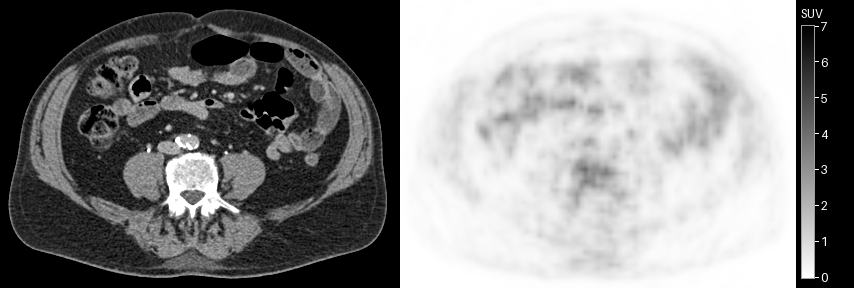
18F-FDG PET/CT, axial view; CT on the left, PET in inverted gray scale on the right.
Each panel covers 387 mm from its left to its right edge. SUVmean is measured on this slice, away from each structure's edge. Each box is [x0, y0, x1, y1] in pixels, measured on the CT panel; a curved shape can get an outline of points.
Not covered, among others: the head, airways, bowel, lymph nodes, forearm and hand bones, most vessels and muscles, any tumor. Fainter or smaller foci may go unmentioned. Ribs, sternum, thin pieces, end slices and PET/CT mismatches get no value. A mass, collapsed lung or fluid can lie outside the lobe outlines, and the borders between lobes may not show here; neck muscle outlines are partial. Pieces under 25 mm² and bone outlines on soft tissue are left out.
Abdomen.
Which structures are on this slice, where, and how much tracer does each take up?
| Structure | Location | Uptake |
|---|---|---|
| aorta | [186, 135, 196, 146] | - |
| left common iliac artery | [190, 138, 196, 146] | - |
| right common iliac artery | [176, 135, 187, 145] | - |
| inferior vena cava | [157, 141, 179, 154] | - |
| left deep back muscles | [199, 215, 258, 257] | SUVmean 0.8 |
| right deep back muscles | [128, 217, 187, 256] | SUVmean 0.8 |
| left psoas | [222, 153, 262, 199] | SUVmean 0.8 |
| right psoas | [126, 153, 164, 197] | SUVmean 0.8 |
| vertebrae (parts of two levels) | [161, 154, 237, 216] and [177, 208, 182, 214] | SUVmean 2.4 |